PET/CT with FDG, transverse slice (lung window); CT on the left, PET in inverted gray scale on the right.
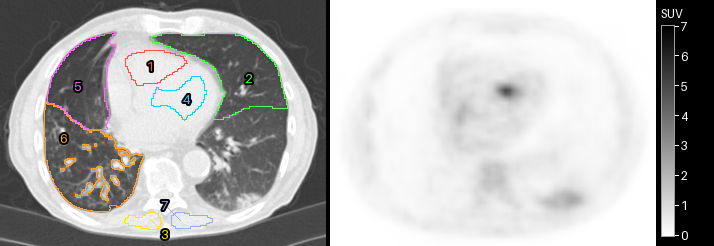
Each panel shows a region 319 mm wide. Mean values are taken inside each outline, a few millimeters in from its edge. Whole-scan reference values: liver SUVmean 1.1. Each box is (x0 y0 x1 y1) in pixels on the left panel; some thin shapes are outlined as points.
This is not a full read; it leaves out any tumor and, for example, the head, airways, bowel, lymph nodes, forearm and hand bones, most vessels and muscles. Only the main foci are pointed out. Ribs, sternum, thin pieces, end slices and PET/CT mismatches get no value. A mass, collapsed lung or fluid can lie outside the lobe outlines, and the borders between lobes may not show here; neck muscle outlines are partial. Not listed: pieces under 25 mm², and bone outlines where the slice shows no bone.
Chest.
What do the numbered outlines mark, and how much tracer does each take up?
1: right ventricle, SUVmean about 0.6, below the liver
2: left upper lobe, SUVmean about 0.2, well below the liver
3: right deep back muscles, SUVmean about 0.5
4: left ventricle, SUVmean about 1.6, above the liver
5: right middle lobe, SUVmean about 0.1, well below the liver
6: right lower lobe, SUVmean about 0.2, well below the liver
7: left deep back muscles, SUVmean about 0.6
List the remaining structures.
Left lower lobe: (196 107 287 210); SUVmean about 0.3, well below the liver
Myocardium: outline 190,63 207,64 220,83 217,106 204,122 195,126 185,125 184,121 204,102 207,90 201,76 191,75 175,89 156,86; SUVmean about 0.9, below the liver
Left atrium: (124 106 183 145); SUVmean about 0.8, below the liver
Right atrium: (105 70 130 120); SUVmean about 1.1, similar to the liver
Aorta: (184 149 209 177) and (133 90 149 109); SUVmean about 0.6, below the liver
Sternum: (151 18 185 32)
Vertebrae (parts of two levels): (144 158 186 212) and (164 223 169 231); SUVmean about 1.4
Right ribs: (45 55 61 77) and (36 96 43 119) and (34 132 41 151) and (39 161 49 183) and (62 204 98 225)
Left ribs: (262 47 280 63) and (284 83 292 99) and (288 116 294 134) and (279 153 287 177) and (227 203 263 220)